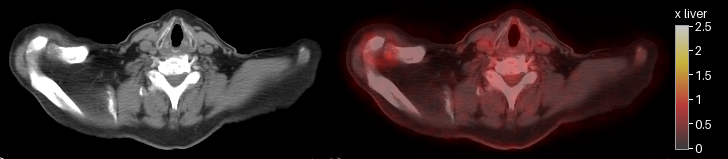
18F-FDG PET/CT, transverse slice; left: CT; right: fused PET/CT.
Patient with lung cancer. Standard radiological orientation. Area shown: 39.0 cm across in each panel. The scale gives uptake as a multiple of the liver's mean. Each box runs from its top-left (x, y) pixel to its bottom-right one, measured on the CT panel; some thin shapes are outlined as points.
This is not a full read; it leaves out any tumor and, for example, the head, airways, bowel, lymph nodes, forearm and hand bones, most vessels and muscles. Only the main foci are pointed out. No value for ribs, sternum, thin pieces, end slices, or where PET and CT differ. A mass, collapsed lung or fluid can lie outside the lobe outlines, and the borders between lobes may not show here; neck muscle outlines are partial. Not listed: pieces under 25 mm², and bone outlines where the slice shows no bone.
The slice passes through the lower neck.
| Structure | Location | Uptake |
|---|---|---|
| left deep back muscles (part) | (180, 89) to (201, 117) | mean uptake 0.4 times the liver's |
| right deep back muscles (part) | (144, 92) to (166, 118) | mean uptake 0.4 times the liver's |
| right clavicle | (55, 47) to (85, 63) | mean uptake 0.3 times the liver's |
| right scapula | outline (38, 37) (44, 38) (49, 47) (49, 52) (38, 59) (38, 68) (55, 82) (78, 111) (57, 104) (34, 84) (28, 69) (26, 51) (32, 40) and (108, 96) to (113, 111) | mean uptake 0.3 times the liver's |
| vertebrae (parts of three levels) | (151, 57) to (199, 74) and outline (152, 70) (160, 74) (173, 88) (179, 86) (191, 73) (198, 73) (198, 78) (186, 84) (174, 109) (167, 93) (148, 77) (148, 72) and (139, 89) to (144, 94) | mean uptake 0.6 times the liver's |